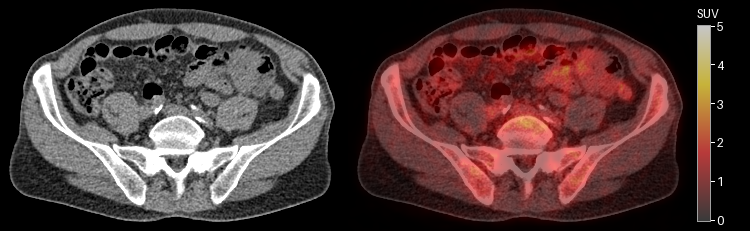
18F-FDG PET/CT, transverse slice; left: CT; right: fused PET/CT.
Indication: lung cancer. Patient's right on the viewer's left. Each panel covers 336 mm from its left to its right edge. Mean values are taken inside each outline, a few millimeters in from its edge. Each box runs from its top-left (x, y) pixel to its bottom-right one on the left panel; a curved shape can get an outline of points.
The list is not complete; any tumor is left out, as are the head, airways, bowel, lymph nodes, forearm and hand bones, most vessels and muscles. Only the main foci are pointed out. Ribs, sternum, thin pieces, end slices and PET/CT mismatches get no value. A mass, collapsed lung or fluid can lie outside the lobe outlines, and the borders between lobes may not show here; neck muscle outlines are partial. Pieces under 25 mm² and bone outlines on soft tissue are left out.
Pelvis.
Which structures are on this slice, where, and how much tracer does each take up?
On this slice:
- Left iliac artery: (190, 105) to (213, 125)
- Left iliac vein: (164, 105) to (194, 116)
- Right iliac vein: (140, 106) to (153, 119)
- Left deep back muscles: (184, 177) to (208, 210); SUVmean 0.7
- Right deep back muscles: (147, 176) to (173, 209); SUVmean 0.7
- Left gluteus maximus: (235, 180) to (274, 198); SUVmean 0.6
- Right gluteus maximus: (64, 176) to (120, 199); SUVmean 0.6
- Left gluteus medius: outline (320, 111) (323, 122) (319, 135) (310, 152) (296, 166) (265, 178) (246, 178) (250, 165) (261, 154) (296, 134); SUVmean 0.7
- Right gluteus medius: outline (29, 111) (34, 111) (55, 133) (99, 160) (108, 171) (108, 178) (73, 172) (47, 159) (27, 132) (26, 114); SUVmean 0.7
- Left iliopsoas: (215, 96) to (256, 129) and outline (295, 96) (299, 96) (297, 110) (293, 121) (285, 129) (259, 141) (241, 141) (246, 134) (282, 117); SUVmean 0.7
- Right psoas: (103, 93) to (139, 130); SUVmean 0.7
- Right iliacus: outline (60, 102) (78, 125) (103, 126) (111, 131) (113, 139) (98, 141) (73, 130) (61, 115); SUVmean 0.7
- Left ilium: outline (306, 73) (319, 83) (319, 110) (296, 130) (257, 153) (225, 198) (220, 202) (212, 201) (210, 185) (234, 159) (241, 146) (268, 142) (294, 121); SUVmean 1.6
- Right ilium: outline (46, 63) (49, 63) (52, 92) (63, 121) (84, 139) (109, 146) (140, 177) (145, 183) (142, 204) (135, 204) (127, 198) (99, 156) (47, 118) (33, 85) (33, 74); SUVmean 1.6
- Sacrum: (114, 145) to (237, 190); SUVmean 1.5
- Vertebra: (149, 116) to (203, 144); SUVmean 2.1